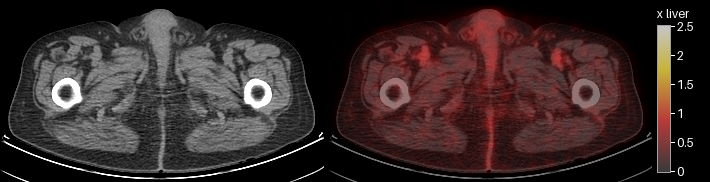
18F-FDG PET/CT, axial slice; CT on the left, PET fused with CT on the right.
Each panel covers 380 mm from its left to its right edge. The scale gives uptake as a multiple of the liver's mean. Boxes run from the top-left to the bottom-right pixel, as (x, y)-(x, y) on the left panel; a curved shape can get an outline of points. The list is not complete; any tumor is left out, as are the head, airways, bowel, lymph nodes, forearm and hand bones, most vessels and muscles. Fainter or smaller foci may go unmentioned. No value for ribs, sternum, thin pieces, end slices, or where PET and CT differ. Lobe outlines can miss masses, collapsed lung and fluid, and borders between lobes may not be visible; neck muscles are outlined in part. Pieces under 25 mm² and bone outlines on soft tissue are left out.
Upper thighs.
Outlined structures:
- Left gluteus maximus: (187, 119)-(269, 151); about 0.2 x liver
- Right gluteus maximus: (49, 121)-(136, 150); about 0.3 x liver
- Left femur: (244, 78)-(271, 108); about 0.2 x liver
- Right femur: (52, 77)-(82, 109); about 0.3 x liver